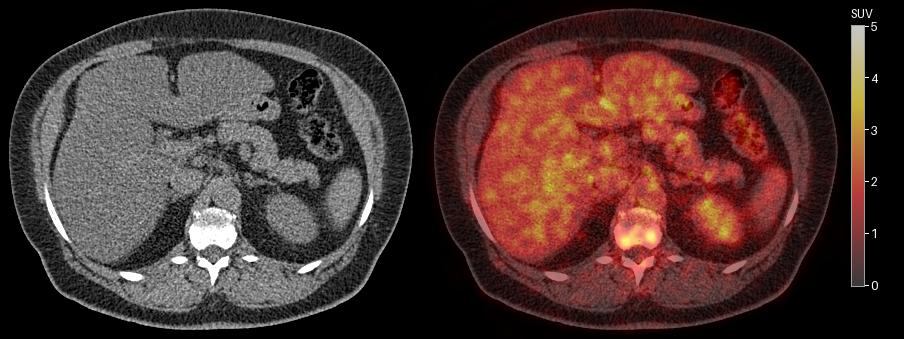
18F-FDG PET/CT, axial view; CT on the left, PET fused with CT on the right.
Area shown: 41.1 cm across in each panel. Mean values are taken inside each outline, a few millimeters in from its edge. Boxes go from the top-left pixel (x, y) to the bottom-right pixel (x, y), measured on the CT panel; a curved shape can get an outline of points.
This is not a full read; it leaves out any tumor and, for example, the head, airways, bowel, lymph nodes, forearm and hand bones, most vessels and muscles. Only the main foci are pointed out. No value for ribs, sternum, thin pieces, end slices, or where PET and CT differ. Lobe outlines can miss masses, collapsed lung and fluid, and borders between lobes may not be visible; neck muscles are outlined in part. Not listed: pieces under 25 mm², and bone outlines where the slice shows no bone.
The slice passes through the abdomen.
[{"structure": "left adrenal gland", "location": "(246, 173) to (272, 186)"}, {"structure": "right adrenal gland", "location": "(166, 189) to (183, 201)"}, {"structure": "left kidney", "location": "(266, 193) to (317, 243)", "uptake": "SUVmean about 2.6"}, {"structure": "liver", "location": "(53, 50) to (272, 262)", "uptake": "SUVmean about 2.1"}, {"structure": "pancreas", "location": "outline (223, 119) (237, 119) (268, 130) (279, 159) (289, 156) (311, 162) (319, 178) (314, 183) (308, 178) (289, 183) (253, 168) (250, 159) (255, 147) (249, 141) (219, 141) (216, 138) (216, 129)", "uptake": "SUVmean about 1.9"}, {"structure": "spleen", "location": "(327, 169) to (360, 226)", "uptake": "SUVmean about 1.5"}, {"structure": "stomach", "location": "(221, 95) to (280, 120)", "uptake": "SUVmean about 2.0"}, {"structure": "aorta", "location": "(212, 179) to (238, 206)", "uptake": "SUVmean about 2.0"}, {"structure": "inferior vena cava", "location": "(170, 167) to (203, 192)", "uptake": "SUVmean about 2.0"}, {"structure": "portal and splenic vein", "location": "(156, 138) to (198, 157) and (239, 144) to (251, 160)", "uptake": "SUVmean about 2.2"}, {"structure": "left deep back muscles", "location": "(219, 266) to (303, 305)", "uptake": "SUVmean about 0.7"}, {"structure": "right deep back muscles", "location": "(126, 269) to (206, 306)", "uptake": "SUVmean about 0.8"}, {"structure": "vertebrae (parts of two levels)", "location": "(206, 209) to (225, 212) and (190, 227) to (235, 248) and (199, 258) to (228, 285)", "uptake": "SUVmean about 3.0"}, {"structure": "right ribs", "location": "(44, 182) to (66, 238) and (172, 257) to (186, 262) and (119, 272) to (140, 278)"}, {"structure": "left ribs", "location": "(361, 189) to (372, 223) and (243, 256) to (258, 260) and (300, 261) to (320, 272)"}]